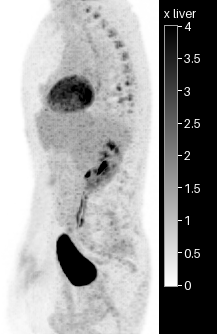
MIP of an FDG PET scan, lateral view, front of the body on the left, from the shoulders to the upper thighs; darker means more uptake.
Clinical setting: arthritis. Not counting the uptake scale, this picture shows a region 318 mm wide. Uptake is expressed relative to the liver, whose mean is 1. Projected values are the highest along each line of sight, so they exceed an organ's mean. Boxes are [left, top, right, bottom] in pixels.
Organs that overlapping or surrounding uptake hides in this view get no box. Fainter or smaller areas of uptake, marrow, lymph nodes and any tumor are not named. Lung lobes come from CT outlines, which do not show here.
[{"structure": "heart", "location": "[37, 65, 101, 118]", "uptake": "peak above 4 times the liver's mean, the top of the scale"}, {"structure": "liver", "location": "[30, 105, 131, 177]", "uptake": "projected value about 1.3 x the liver's mean"}, {"structure": "urinary bladder", "location": "[55, 232, 98, 287]", "uptake": "peak above 4 times the liver's mean, the top of the scale"}, {"structure": "kidney region", "location": "[76, 134, 124, 198]", "uptake": "peak above 4 times the liver's mean, the top of the scale"}]
A focus of increased uptake lies at the level of the chest, at [124, 77, 130, 86]; peak uptake 3.3 times the liver's mean. There is a focus of increased uptake at the level of the chest (peak uptake 3.1 times the liver's mean), at [116, 83, 122, 91]. A focus of increased uptake lies at the level of the lower neck or upper chest, at [92, 13, 97, 19]; peak uptake 2.8 times the liver's mean. Focal uptake at the level of the chest, at [117, 96, 132, 104]: peak uptake 2.8 times the liver's mean. Focal uptake at the level of the chest, at [118, 40, 123, 47]: peak uptake 2.7 times the liver's mean. A focus of increased uptake lies at the level of the chest, at [121, 55, 126, 60]; peak uptake 2.4 times the liver's mean. At the edge of a vertebra, degenerative change or muscle can take up FDG; infection, inflammation or a tumor can look the same.
Further areas of uptake project over the abdomen or pelvis at [75, 198, 83, 225]; peak uptake 3.2 times the liver's mean.